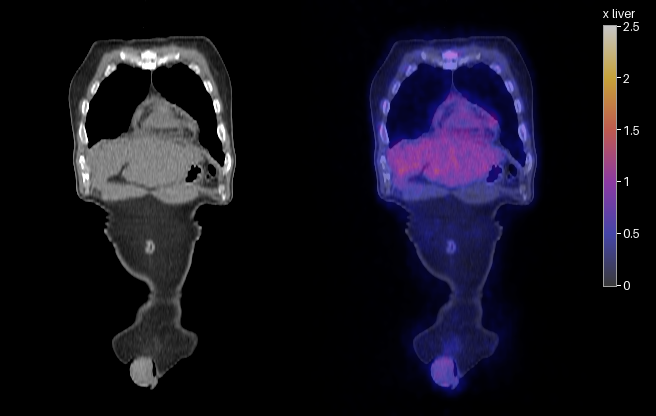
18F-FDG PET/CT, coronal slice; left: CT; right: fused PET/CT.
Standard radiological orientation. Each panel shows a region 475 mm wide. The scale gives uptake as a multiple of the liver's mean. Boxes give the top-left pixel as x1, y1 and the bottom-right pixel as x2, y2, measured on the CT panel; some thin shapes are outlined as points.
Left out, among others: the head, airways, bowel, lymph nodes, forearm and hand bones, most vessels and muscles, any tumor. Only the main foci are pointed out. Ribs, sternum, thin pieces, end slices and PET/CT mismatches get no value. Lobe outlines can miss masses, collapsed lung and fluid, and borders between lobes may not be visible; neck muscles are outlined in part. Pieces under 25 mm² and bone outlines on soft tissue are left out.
The plane lies in the front part of the trunk.
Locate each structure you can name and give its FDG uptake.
Outlined structures:
- Liver: x1=87 y1=138 x2=201 y2=187; here 0.9 times the whole liver's mean
- Right middle lobe: x1=86 y1=100 x2=136 y2=143; mean uptake 0.2 times the liver's
- Left upper lobe: outline 174,66 186,66 187,69 191,69 209,94 213,106 216,133 221,147 222,159 215,159 211,150 203,146 198,119 191,115 190,112 187,112 183,105 173,102 172,99 169,99 156,87 154,75 157,69 164,69 167,72 168,69 173,69; mean uptake 0.2 times the liver's
- Right upper lobe: x1=95 y1=66 x2=149 y2=102; mean uptake 0.2 times the liver's
- Stomach: x1=183 y1=163 x2=203 y2=184; mean uptake 0.6 times the liver's
- Myocardium: x1=188 y1=122 x2=193 y2=124
- Right ventricle: x1=145 y1=103 x2=183 y2=133; mean uptake 0.7 times the liver's
- Sternum: x1=138 y1=50 x2=158 y2=68
- Right ribs: x1=105 y1=66 x2=112 y2=74 and x1=91 y1=84 x2=98 y2=93 and x1=82 y1=103 x2=88 y2=112 and x1=80 y1=125 x2=86 y2=143 and x1=80 y1=156 x2=81 y2=162
- Left ribs: x1=190 y1=66 x2=199 y2=74 and x1=204 y1=81 x2=211 y2=93 and x1=214 y1=100 x2=218 y2=112 and x1=217 y1=125 x2=224 y2=140 and x1=225 y1=153 x2=229 y2=168